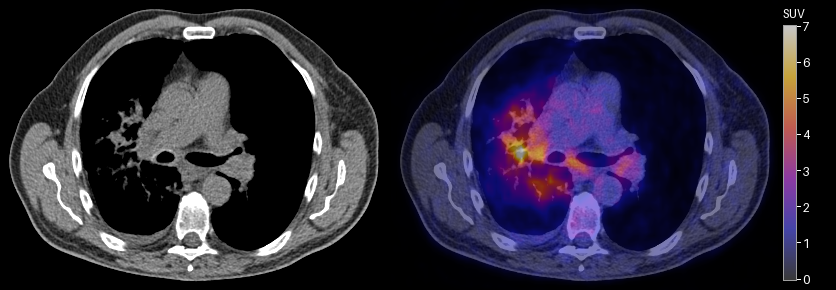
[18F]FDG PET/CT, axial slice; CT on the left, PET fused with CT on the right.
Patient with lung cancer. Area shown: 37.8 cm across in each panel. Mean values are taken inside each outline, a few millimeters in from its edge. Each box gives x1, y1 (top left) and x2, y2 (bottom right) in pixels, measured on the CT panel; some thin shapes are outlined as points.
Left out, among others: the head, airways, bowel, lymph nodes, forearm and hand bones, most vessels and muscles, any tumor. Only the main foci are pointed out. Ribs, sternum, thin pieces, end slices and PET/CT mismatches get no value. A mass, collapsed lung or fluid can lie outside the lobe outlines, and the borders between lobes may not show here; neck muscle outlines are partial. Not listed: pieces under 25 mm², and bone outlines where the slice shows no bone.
The slice passes through the chest.
[{"structure": "left lower lobe", "location": "x1=213 y1=169 x2=305 y2=248", "uptake": "SUVmean 0.5"}, {"structure": "right lower lobe", "location": "x1=99 y1=187 x2=178 y2=234 and x1=172 y1=170 x2=178 y2=177", "uptake": "SUVmean 1.0"}, {"structure": "left upper lobe", "location": "x1=183 y1=34 x2=313 y2=176", "uptake": "SUVmean 0.4"}, {"structure": "right upper lobe", "location": "outline 154,39 176,40 179,42 178,51 162,76 161,84 158,81 154,101 143,99 142,92 133,93 120,100 108,116 100,118 106,133 97,137 93,144 105,139 105,169 125,193 110,204 97,204 83,164 82,123 86,92 100,68 119,49", "uptake": "SUVmean 0.8"}, {"structure": "aorta", "location": "x1=160 y1=86 x2=193 y2=118 and x1=202 y1=174 x2=230 y2=205", "uptake": "SUVmean 1.8"}, {"structure": "pulmonary artery", "location": "x1=149 y1=74 x2=228 y2=153 and x1=237 y1=157 x2=252 y2=176", "uptake": "SUVmean 1.7"}, {"structure": "left deep back muscles", "location": "x1=196 y1=256 x2=233 y2=272", "uptake": "SUVmean 0.7"}, {"structure": "right deep back muscles", "location": "x1=143 y1=254 x2=185 y2=272", "uptake": "SUVmean 0.8"}, {"structure": "left scapula", "location": "outline 340,161 343,162 345,168 343,182 337,187 335,194 330,199 328,208 321,214 311,217 324,207 327,196 335,191"}, {"structure": "right scapula", "location": "outline 48,163 52,163 54,166 54,172 60,185 59,196 62,203 80,219 80,222 73,218 60,204 56,183 43,172 44,165"}, {"structure": "sternum", "location": "x1=184 y1=26 x2=214 y2=38"}, {"structure": "vertebra", "location": "x1=167 y1=194 x2=217 y2=259", "uptake": "SUVmean 2.0"}, {"structure": "right ribs", "location": "x1=74 y1=71 x2=95 y2=116 and x1=72 y1=151 x2=81 y2=176 and x1=80 y1=191 x2=91 y2=213 and x1=102 y1=233 x2=124 y2=250"}, {"structure": "left ribs", "location": "x1=293 y1=62 x2=315 y2=95 and x1=314 y1=132 x2=321 y2=153 and x1=305 y1=176 x2=316 y2=201 and x1=257 y1=231 x2=289 y2=255"}]
An area of increased uptake lies in the chest, right of the midline, next to the right upper lobe and the right lower lobe, covering x1=109 y1=103 x2=177 y2=201; peak above SUV 7, the top of the scale. Focal uptake in the chest, near the midline, at x1=172 y1=150 x2=198 y2=174: peak SUV 5.1 in this picture.